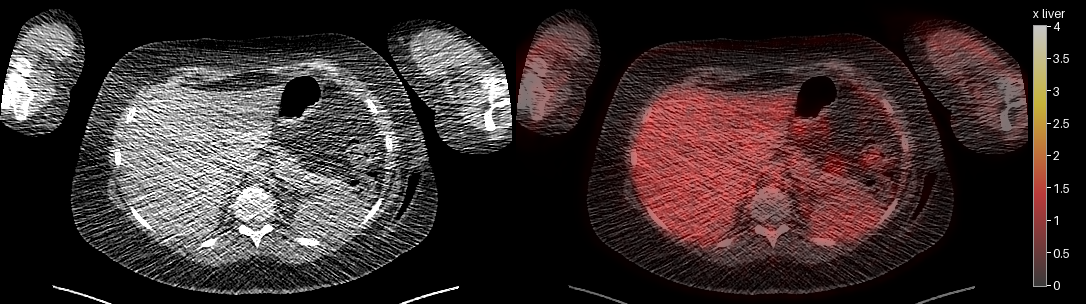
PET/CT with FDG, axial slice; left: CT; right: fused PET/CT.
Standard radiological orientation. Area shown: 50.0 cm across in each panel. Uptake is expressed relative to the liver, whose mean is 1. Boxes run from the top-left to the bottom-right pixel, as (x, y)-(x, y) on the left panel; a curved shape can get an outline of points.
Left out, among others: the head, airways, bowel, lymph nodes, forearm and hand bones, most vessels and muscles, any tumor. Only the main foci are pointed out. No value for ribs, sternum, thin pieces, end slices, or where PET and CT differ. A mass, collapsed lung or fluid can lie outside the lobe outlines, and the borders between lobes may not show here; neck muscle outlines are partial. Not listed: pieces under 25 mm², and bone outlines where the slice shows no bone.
Abdominal level.
The liver is at (123, 85)-(283, 239), here 1.0 times the whole liver's mean. The pancreas is at (282, 163)-(350, 194), about 0.6 x liver. The spleen is at (293, 195)-(369, 237), about 0.8 x liver. Stomach with its contents (276, 74)-(323, 125): about 0.1 x liver. Aorta (248, 163)-(267, 183): about 1.0 x liver. IVC (224, 162)-(240, 178): about 0.9 x liver. Left paraspinal muscles (261, 235)-(310, 262): about 0.2 x liver. Right paraspinal muscles (198, 236)-(253, 262): about 0.2 x liver. Left humerus (484, 79)-(509, 131): about 0.2 x liver. Right humerus, (6, 69)-(33, 119), about 0.4 x liver. Vertebrae (parts of two levels): (240, 189)-(263, 197) and (240, 226)-(273, 245). Right ribs: (126, 107)-(134, 122) and (115, 149)-(119, 165) and (132, 209)-(151, 229) and (203, 238)-(216, 245). Left ribs: (368, 99)-(376, 112) and (386, 138)-(391, 151) and (363, 201)-(380, 223) and (298, 238)-(316, 245).